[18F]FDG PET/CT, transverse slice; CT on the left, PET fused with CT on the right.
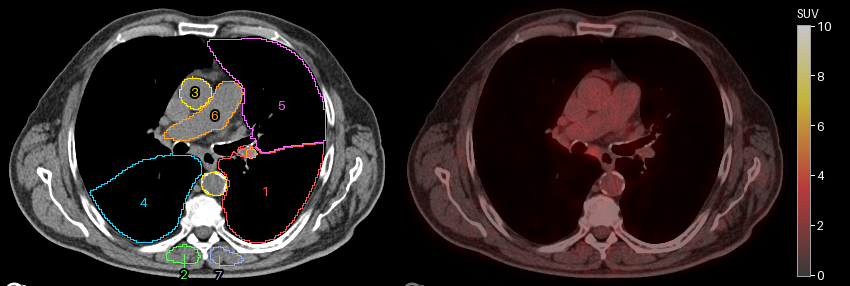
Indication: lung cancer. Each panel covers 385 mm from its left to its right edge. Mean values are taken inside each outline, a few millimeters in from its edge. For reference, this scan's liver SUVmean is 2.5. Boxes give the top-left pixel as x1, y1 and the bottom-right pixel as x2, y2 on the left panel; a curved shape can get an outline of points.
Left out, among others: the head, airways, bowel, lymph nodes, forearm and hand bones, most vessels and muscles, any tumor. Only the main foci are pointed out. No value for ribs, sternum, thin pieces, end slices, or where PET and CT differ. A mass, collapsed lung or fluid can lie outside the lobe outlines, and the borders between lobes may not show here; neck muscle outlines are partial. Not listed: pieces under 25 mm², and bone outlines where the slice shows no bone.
Thoracic level.
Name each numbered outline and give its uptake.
1: left lower lobe, SUVmean about 0.4, well below the liver
2: right deep back muscles, SUVmean about 1.1
3: aorta, SUVmean about 1.8, below the liver
4: right lower lobe, SUVmean about 0.4, well below the liver
5: left upper lobe, SUVmean about 0.3, well below the liver
6: pulmonary artery, SUVmean about 1.8, below the liver
7: left deep back muscles, SUVmean about 0.9
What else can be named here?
Right upper lobe: x1=75 y1=36 x2=211 y2=191; SUVmean about 0.3, well below the liver
Left scapula: outline 357,158 362,163 359,175 349,185 344,197 321,218 318,226 313,230 317,218 346,192 350,170 355,165
Right scapula: outline 39,168 51,173 50,187 53,197 72,220 84,226 88,235 71,222 53,201 47,184 37,172
Sternum: x1=178 y1=22 x2=217 y2=36
Vertebrae (parts of two levels): x1=186 y1=196 x2=220 y2=226 and x1=209 y1=233 x2=218 y2=242 and x1=189 y1=235 x2=197 y2=242 and x1=187 y1=240 x2=214 y2=252
Right ribs: x1=108 y1=35 x2=124 y2=49 and x1=69 y1=132 x2=75 y2=178 and outline 82,198 103,219 106,231 111,235 112,239 101,231 90,218 89,213 85,211 and outline 183,221 187,226 186,235 161,250 149,251 147,249 146,251 142,249 155,246 178,235 182,230
Left ribs: x1=272 y1=32 x2=292 y2=48 and x1=323 y1=89 x2=334 y2=125 and x1=319 y1=147 x2=332 y2=185 and outline 303,215 308,217 294,237 271,251 240,252 218,232 222,221 224,230 241,241 271,243 288,232